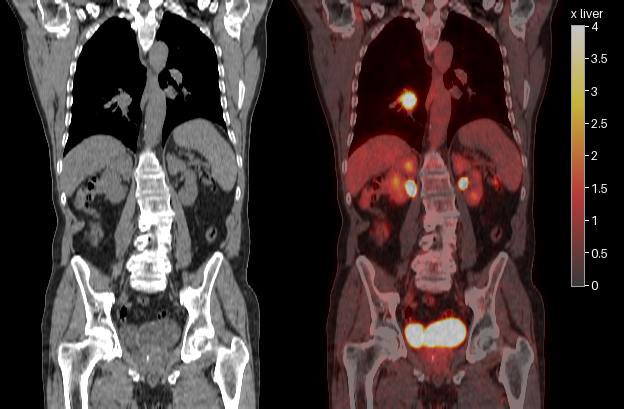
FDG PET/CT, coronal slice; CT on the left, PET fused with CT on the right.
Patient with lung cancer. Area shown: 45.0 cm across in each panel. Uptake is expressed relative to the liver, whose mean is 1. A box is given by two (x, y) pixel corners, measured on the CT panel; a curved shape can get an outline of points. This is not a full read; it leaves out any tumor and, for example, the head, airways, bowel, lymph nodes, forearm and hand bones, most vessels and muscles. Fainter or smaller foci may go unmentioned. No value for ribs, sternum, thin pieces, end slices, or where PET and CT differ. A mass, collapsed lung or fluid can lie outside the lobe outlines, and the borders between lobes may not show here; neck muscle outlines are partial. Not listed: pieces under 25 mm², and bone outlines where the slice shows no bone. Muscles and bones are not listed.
The plane lies in the middle of the trunk.
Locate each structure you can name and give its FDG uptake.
Bladder, (121, 322)-(179, 349), peak above the display maximum of 4 x liver. The left kidney is at (167, 156)-(197, 205), about 1.2 x liver. Right kidney (100, 156)-(132, 205): about 1.6 x liver. Liver, (61, 134)-(125, 196), here 1.0 times the whole liver's mean. Lower lobe of the left lung (163, 78)-(225, 146) and (161, 72)-(169, 80): about 0.3 x liver. Lower lobe of the right lung (64, 66)-(145, 152): about 0.4 x liver. The upper lobe of the left lung is at (157, 12)-(217, 86), about 0.2 x liver. The upper lobe of the right lung is at (73, 19)-(139, 93), about 0.2 x liver. Spleen (173, 119)-(236, 189): about 0.7 x liver. Aorta, (144, 87)-(166, 146) and (149, 44)-(167, 71), about 0.8 x liver. Pulmonary artery at (171, 69)-(181, 80).
Increased uptake in or close to the left kidney lies at (173, 178)-(183, 189); peak above the display maximum of 4 x liver. Increased uptake in or close to the right kidney lies at (108, 178)-(112, 186), (119, 181)-(131, 196) and (121, 162)-(126, 168); brightest of these: peak above the display maximum of 4 x liver.
A focus of increased uptake lies in the right lung field, in or next to the lower lobe of the right lung, at (112, 91)-(132, 108); peak above the display maximum of 4 x liver.